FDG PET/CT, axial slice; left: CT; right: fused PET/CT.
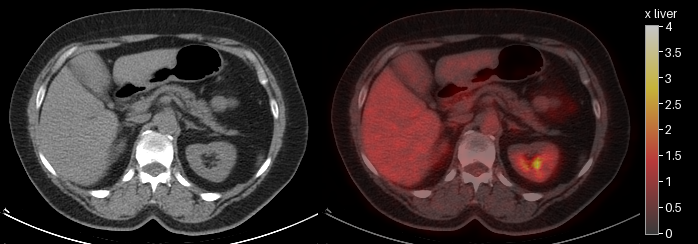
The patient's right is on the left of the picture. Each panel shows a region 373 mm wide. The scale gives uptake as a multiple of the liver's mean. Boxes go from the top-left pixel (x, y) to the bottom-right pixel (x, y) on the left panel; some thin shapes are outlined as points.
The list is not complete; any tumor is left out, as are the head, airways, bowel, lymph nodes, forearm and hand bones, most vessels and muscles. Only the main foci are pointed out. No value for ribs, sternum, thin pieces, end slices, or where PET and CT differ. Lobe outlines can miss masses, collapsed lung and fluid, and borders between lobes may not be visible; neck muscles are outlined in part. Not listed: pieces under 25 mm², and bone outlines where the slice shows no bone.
Abdominal level.
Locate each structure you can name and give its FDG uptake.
Anatomy and uptake:
Left adrenal gland: (184, 119) to (203, 130)
Right adrenal gland: (124, 123) to (134, 126)
Gallbladder: (71, 68) to (87, 83)
Left kidney: (185, 142) to (235, 182); mean uptake 1.0 times the liver's
Right kidney: (117, 142) to (124, 151)
Liver: (39, 52) to (118, 185) and (112, 49) to (178, 85); mean uptake on this slice 1.0 times the whole liver's mean
Pancreas: outline (171, 84) (187, 88) (193, 93) (195, 100) (205, 101) (215, 121) (227, 131) (237, 133) (230, 135) (215, 131) (199, 121) (196, 115) (186, 110) (185, 102) (174, 92) (160, 92) (153, 96) (158, 88); mean uptake 0.5 times the liver's
Spleen: (257, 155) to (262, 164)
Stomach: (143, 45) to (224, 87); mean uptake 0.2 times the liver's
Aorta: (154, 114) to (177, 133); mean uptake 0.8 times the liver's
Inferior vena cava: (130, 114) to (148, 122)
Portal and splenic vein: (131, 100) to (150, 112) and (171, 96) to (184, 109)
Left deep back muscles: (157, 184) to (208, 219); mean uptake 0.3 times the liver's
Right deep back muscles: (94, 183) to (148, 216); mean uptake 0.3 times the liver's
Vertebra: (136, 142) to (172, 166) and (140, 173) to (169, 190)
Right ribs: (37, 91) to (43, 106) and (40, 154) to (54, 173) and (123, 168) to (134, 180) and (90, 191) to (109, 197)
Left ribs: (273, 111) to (277, 117) and (257, 158) to (270, 176) and (174, 171) to (189, 186) and (201, 194) to (220, 200)
On PET there is increased uptake at (210, 158) to (218, 168), in or next to the left kidney (peak uptake 3.3 times the liver's mean).